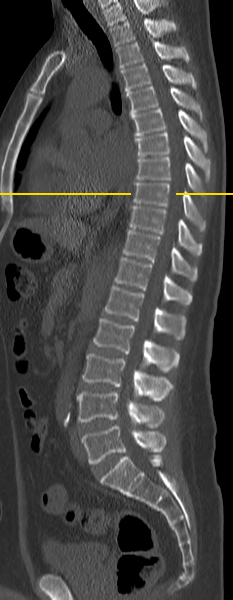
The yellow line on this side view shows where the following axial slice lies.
The line crosses the T9 vertebral body.
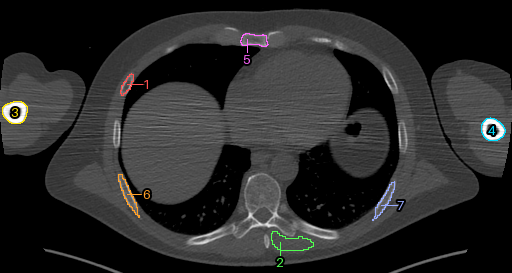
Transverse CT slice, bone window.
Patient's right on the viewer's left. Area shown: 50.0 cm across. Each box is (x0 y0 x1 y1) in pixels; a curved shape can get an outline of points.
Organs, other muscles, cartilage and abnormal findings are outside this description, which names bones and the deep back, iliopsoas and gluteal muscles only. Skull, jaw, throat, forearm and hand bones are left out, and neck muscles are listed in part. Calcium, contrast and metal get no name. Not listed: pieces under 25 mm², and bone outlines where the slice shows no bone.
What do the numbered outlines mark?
1: right rib 6
2: left paraspinal muscles
3: right humerus
4: left humerus
5: sternum
6: right rib 8
7: left rib 8
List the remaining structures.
Part of T8: (264 235 268 247)
T9: (234 173 294 238)
Left rib 5: (338 42 344 49)
Left rib 6: (383 67 397 92)
Left rib 7: (398 122 407 152)
Left rib 9: (292 219 337 238) and (281 206 285 211)
Right rib 7: (112 121 119 147)
Right rib 9: outline 233,222 235,226 230,233 207,243 186,243 188,239 211,233
Right paraspinal muscles: (218 231 262 252)